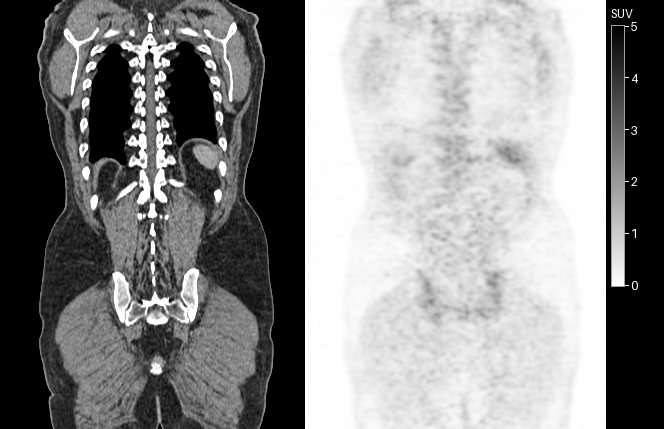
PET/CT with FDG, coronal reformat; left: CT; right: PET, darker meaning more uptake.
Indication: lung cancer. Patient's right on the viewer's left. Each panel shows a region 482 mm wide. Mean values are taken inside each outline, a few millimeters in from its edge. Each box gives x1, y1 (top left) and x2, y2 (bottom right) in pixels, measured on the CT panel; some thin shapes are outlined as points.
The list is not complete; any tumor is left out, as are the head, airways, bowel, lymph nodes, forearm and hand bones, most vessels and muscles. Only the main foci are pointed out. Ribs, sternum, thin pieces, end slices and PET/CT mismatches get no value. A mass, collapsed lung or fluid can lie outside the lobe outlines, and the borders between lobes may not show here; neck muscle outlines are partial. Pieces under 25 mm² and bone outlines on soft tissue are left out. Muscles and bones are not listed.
The plane lies in the back part of the trunk.
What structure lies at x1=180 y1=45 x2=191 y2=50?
Upper lobe of the left lung.
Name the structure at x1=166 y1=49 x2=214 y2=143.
Lower lobe of the left lung, mean SUV 0.4.
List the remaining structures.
Lower lobe of the right lung: x1=90 y1=62 x2=131 y2=162; mean SUV 0.4
Upper lobe of the right lung: x1=100 y1=47 x2=122 y2=63
Spleen: x1=194 y1=144 x2=217 y2=168; mean SUV 2.0